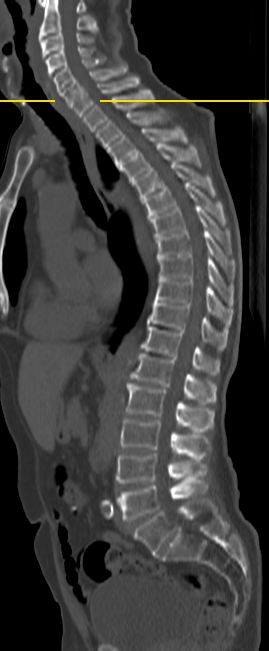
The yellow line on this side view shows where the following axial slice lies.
The slice is at C7.
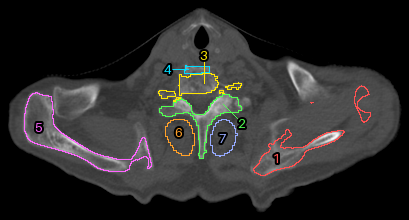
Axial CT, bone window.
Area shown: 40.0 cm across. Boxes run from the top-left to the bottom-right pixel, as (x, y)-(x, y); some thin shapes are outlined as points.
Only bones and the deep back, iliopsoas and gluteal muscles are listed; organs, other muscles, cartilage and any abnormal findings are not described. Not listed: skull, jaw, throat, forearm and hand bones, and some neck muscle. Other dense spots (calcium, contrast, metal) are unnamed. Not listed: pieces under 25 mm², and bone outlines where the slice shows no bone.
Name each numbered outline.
1: left scapula
2: T1 vertebra
3: C7 vertebra
4: C6 vertebra
5: right scapula
6: right deep back muscles
7: left deep back muscles
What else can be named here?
Left 1st rib: (238, 98)-(249, 105)
Left clavicle: (287, 60)-(329, 101)
Right clavicle: (52, 83)-(99, 117)